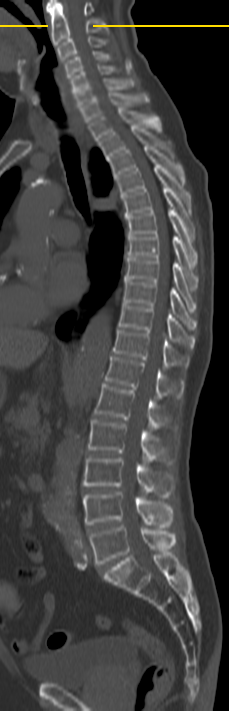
Sagittal CT along the spine; the yellow line, broken over the vertebra, marks the level of the next picture.
The line runs through the body of C2.
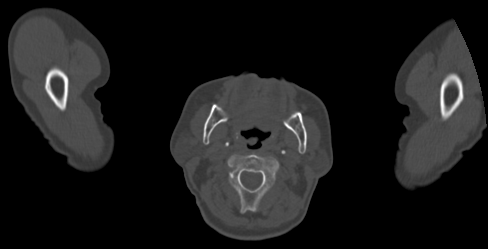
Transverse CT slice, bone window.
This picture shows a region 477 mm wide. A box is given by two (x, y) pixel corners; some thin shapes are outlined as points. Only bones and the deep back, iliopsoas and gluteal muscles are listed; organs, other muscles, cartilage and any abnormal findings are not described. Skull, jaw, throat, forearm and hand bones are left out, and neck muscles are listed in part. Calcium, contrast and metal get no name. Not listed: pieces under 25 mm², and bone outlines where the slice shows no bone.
Structures:
C2 vertebra: (228, 154)-(278, 212)
Left humerus: (440, 72)-(463, 119)
Right humerus: (44, 65)-(68, 110)